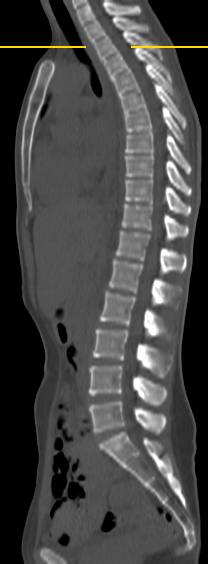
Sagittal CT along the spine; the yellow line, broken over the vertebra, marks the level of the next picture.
The line runs through the body of T3.
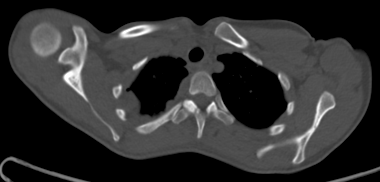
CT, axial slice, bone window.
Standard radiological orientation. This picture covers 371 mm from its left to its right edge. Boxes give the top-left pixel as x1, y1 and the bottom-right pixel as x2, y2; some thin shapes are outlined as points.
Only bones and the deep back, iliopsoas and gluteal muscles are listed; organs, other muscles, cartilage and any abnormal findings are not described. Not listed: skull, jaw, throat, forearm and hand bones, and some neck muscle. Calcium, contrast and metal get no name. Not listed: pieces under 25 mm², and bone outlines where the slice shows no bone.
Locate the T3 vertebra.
At x1=189 y1=72 x2=215 y2=96 and x1=187 y1=108 x2=205 y2=137.
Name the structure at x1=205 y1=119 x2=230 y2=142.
Left deep back muscles.
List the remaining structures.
Right 4th rib: outline 180,103 180,108 161,125 147,133 137,131 137,127 157,119
Right deep back muscles: x1=169 y1=118 x2=196 y2=138
Right 1st rib: x1=132 y1=58 x2=147 y2=69
Right 2nd rib: x1=112 y1=86 x2=120 y2=97
Left 1st rib: x1=243 y1=52 x2=262 y2=65
Right scapula: outline 74,25 82,28 86,38 87,56 82,70 85,93 96,112 117,133 117,140 89,105 61,79 65,67 57,63 57,59 63,49 74,43
Part of T4: x1=206 y1=101 x2=231 y2=125 and x1=172 y1=111 x2=186 y2=123 and x1=184 y1=100 x2=195 y2=108
Left scapula: outline 324,91 333,96 335,106 322,117 306,144 304,158 298,163 292,162 295,152 292,145 273,148 258,158 258,149 289,139 311,124 319,95
Left 3rd rib: x1=286 y1=102 x2=294 y2=114
Left 2nd rib: x1=278 y1=73 x2=290 y2=89
Left 4th rib: x1=269 y1=124 x2=285 y2=134 and x1=216 y1=96 x2=227 y2=112
Left clavicle: x1=215 y1=23 x2=249 y2=48
Right clavicle: x1=117 y1=25 x2=161 y2=38
Right 3rd rib: x1=117 y1=109 x2=125 y2=120
Right humerus: x1=29 y1=22 x2=62 y2=58